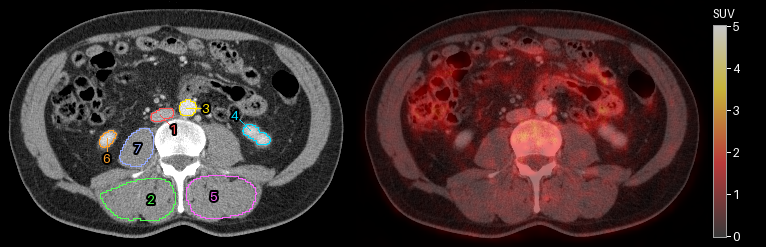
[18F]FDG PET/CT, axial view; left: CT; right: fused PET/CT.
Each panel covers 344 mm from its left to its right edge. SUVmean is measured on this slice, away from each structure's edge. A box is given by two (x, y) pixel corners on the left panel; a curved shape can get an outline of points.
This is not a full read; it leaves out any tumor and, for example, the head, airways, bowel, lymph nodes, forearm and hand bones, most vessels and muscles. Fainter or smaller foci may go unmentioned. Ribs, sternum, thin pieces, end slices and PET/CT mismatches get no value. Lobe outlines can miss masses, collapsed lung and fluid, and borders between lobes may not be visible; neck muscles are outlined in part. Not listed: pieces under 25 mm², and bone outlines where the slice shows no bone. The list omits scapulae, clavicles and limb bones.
Abdomen.
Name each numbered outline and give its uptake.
1: inferior vena cava
2: right deep back muscles, SUVmean 0.7
3: aorta, SUVmean 1.5
4: left kidney
5: left deep back muscles, SUVmean 0.7
6: right kidney
7: right psoas, SUVmean 0.7
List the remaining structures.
Left psoas: (206, 124)-(239, 164); SUVmean 0.8
Vertebra: (154, 119)-(205, 155) and outline (162, 164) (175, 168) (177, 172) (198, 164) (195, 172) (186, 175) (182, 181) (181, 212) (177, 209) (179, 192) (176, 179) (163, 172); SUVmean 1.9